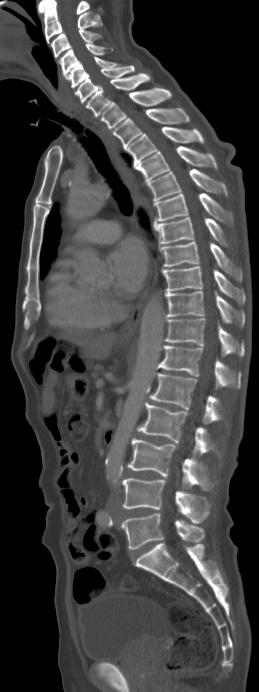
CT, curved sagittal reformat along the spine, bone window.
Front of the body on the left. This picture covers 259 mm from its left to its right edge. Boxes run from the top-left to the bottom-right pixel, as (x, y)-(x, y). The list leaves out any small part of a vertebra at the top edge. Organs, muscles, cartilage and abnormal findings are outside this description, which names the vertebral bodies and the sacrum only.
Vertebral bodies, top to bottom:
C2: (45, 0)-(63, 42) (cut by the top edge)
C3: (52, 36)-(67, 53)
C4: (60, 53)-(76, 69)
C5: (68, 66)-(85, 83)
C6: (77, 80)-(95, 99)
C7: (88, 93)-(108, 112)
T1: (102, 105)-(123, 125)
T2: (115, 120)-(138, 144)
T3: (129, 136)-(153, 159)
T4: (138, 154)-(167, 177)
T5: (151, 174)-(179, 197)
T6: (157, 197)-(187, 219)
T7: (158, 219)-(193, 242)
T8: (163, 244)-(198, 266)
T9: (166, 268)-(200, 290)
T10: (168, 292)-(203, 315)
T11: (168, 319)-(203, 342)
T12: (162, 346)-(200, 373)
L1: (154, 375)-(194, 407)
L2: (143, 406)-(184, 440)
L3: (131, 441)-(173, 474)
L4: (124, 478)-(162, 508)
L5: (123, 514)-(161, 548)
Sacrum and coccyx: (135, 543)-(232, 669)